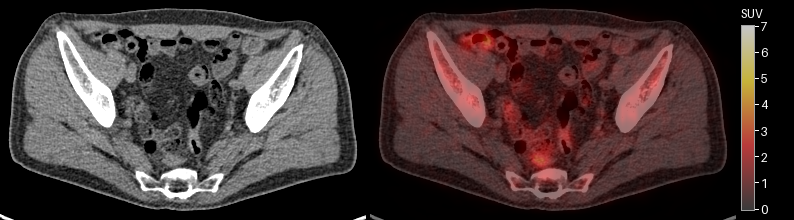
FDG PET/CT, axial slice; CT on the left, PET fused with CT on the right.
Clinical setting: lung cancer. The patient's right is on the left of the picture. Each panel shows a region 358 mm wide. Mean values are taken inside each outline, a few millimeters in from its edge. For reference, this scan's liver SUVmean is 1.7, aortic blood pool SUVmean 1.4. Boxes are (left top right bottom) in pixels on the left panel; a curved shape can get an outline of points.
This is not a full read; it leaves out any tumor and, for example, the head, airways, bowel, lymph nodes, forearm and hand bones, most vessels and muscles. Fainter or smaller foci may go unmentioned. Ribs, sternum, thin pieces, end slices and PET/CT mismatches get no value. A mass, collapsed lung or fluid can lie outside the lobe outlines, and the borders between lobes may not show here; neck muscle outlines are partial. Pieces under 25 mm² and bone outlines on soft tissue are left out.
Pelvic level.
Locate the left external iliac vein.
At (233 81 241 89).
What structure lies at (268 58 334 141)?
Left gluteus medius, SUVmean about 0.6.
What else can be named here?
Left external iliac artery: (230 79 237 86)
Left gluteus minimus: outline 308,53 318,56 309,87 300,103 276,120 276,114 298,83 302,62; SUVmean about 0.7
Sacrum: (136 168 223 198); SUVmean about 1.1
Left ilium: (245 45 301 132); SUVmean about 1.6
Right gluteus maximus: outline 33,110 40,111 45,118 97,153 126,168 137,184 137,190 127,192 80,167 34,155 27,146 27,125; SUVmean about 0.5
Right ilium: outline 57,31 66,34 84,66 109,88 113,102 110,126 97,121 74,89 62,58; SUVmean about 1.7
Left gluteus maximus: outline 327,124 335,131 337,152 334,157 284,167 232,194 221,192 224,181 262,151 300,138; SUVmean about 0.5
Right external iliac vein: (125 70 135 83)
Right iliopsoas: (68 31 124 84); SUVmean about 0.9
Right gluteus medius: outline 37,50 44,53 56,89 95,138 88,137 66,121 50,117 31,104 27,76 31,56; SUVmean about 0.7
Right external iliac artery: (128 62 135 70)
Right gluteus minimus: outline 50,41 55,44 61,66 86,105 89,117 68,100 57,83 48,63 47,45; SUVmean about 0.8
Left iliopsoas: outline 293,34 298,38 297,43 287,51 269,77 253,89 245,86 241,73 248,59 274,50; SUVmean about 0.8